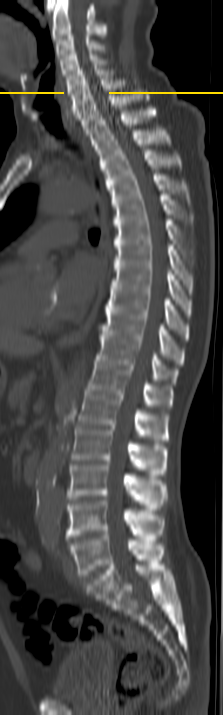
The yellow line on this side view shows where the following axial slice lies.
Level: C6.
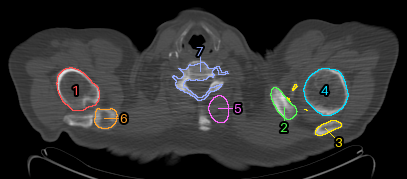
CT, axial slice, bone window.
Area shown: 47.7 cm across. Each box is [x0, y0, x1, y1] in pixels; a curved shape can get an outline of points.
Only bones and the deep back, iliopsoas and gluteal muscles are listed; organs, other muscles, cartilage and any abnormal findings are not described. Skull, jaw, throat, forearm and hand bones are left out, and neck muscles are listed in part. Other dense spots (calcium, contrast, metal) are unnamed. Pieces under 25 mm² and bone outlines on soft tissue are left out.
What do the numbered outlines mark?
1: right humerus
2: left clavicle
3: left scapula
4: left humerus
5: left deep back muscles (part)
6: right clavicle
7: C6 vertebra
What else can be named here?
Part of C5: [189, 61, 201, 64]
Part of C7: [199, 116, 207, 130] and [210, 78, 225, 86]
Right scapula: [64, 106, 96, 127]
Right deep back muscles (part): [169, 95, 192, 118]